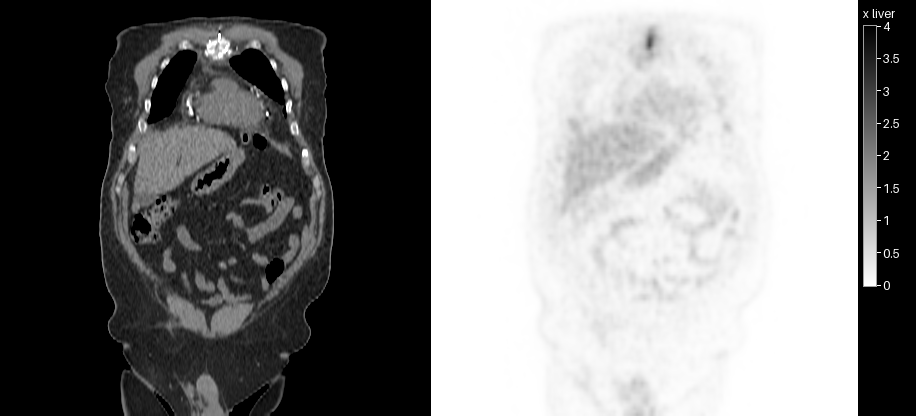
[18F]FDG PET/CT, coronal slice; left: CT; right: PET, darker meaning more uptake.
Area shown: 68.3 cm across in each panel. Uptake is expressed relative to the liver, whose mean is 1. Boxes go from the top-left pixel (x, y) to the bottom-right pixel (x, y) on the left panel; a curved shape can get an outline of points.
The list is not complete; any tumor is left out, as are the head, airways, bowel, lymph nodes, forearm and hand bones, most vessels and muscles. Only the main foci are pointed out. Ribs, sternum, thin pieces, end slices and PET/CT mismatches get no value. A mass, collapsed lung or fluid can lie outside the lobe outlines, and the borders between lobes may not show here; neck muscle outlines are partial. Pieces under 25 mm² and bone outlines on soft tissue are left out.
The plane lies in the front part of the trunk.
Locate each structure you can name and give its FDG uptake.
Anatomy and uptake:
Gallbladder: (136, 191) to (156, 205); about 0.7 x liver
Liver: (132, 125) to (236, 212); here 1.0 times the whole liver's mean
Middle lobe of the right lung: (150, 84) to (180, 121); about 0.2 x liver
Upper lobe of the left lung: (232, 50) to (282, 99); about 0.2 x liver
Upper lobe of the right lung: (159, 50) to (195, 87); about 0.3 x liver
Stomach with its contents: (190, 150) to (245, 196); about 0.9 x liver
Heart muscle: (250, 97) to (261, 112)
Right ventricle: (196, 78) to (260, 124); about 0.7 x liver
Sternum: (206, 38) to (229, 58)
Right ribs: (161, 59) to (167, 68) and (152, 78) to (156, 87) and (145, 100) to (149, 112) and (138, 122) to (145, 130)
Left ribs: (271, 59) to (276, 68) and (282, 78) to (287, 90) and (286, 100) to (290, 112) and (291, 122) to (297, 133)
Focal uptake at the edge of the sternum, at (216, 31) to (224, 49): up to 2.8 x liver.